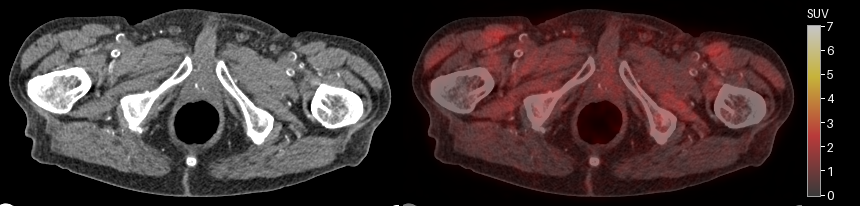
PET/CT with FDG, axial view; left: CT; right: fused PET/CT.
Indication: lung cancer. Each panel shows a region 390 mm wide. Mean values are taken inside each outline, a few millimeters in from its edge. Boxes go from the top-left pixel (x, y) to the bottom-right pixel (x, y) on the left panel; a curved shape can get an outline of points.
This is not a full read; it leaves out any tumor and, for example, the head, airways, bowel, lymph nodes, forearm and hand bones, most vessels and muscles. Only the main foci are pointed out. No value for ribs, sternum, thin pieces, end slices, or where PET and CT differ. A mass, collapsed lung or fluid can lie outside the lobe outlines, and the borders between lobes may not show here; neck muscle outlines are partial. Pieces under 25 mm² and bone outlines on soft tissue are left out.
Pelvic level.
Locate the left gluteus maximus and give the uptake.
At (212, 136) to (344, 178); SUVmean about 0.7.
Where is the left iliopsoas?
At (303, 76) to (318, 87).
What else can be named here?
Right femur: (28, 67) to (90, 113); SUVmean about 0.6
Right gluteus maximus: (48, 120) to (167, 175); SUVmean about 0.7
Left inferior pubic (ischiopubic) ramus and ischium: outline (219, 62) (225, 65) (233, 83) (251, 103) (273, 119) (271, 129) (261, 143) (254, 143) (248, 135) (245, 116) (217, 76); SUVmean about 1.1
Coccyx or lowest sacrum: (186, 157) to (195, 164)
Right inferior pubic (ischiopubic) ramus and ischium: outline (186, 57) (190, 59) (190, 72) (163, 90) (141, 120) (141, 130) (132, 130) (123, 112) (123, 97) (155, 91) (179, 69); SUVmean about 1.1
Right iliopsoas: (80, 51) to (102, 70); SUVmean about 1.4
Left femur: (311, 84) to (363, 127); SUVmean about 0.6